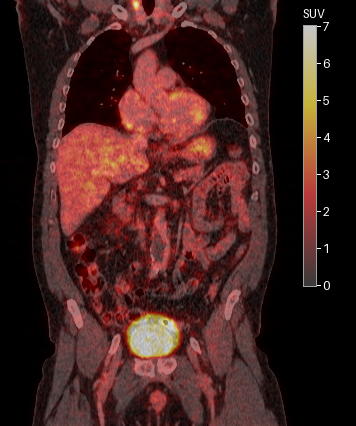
PET/CT with FDG, coronal view; fused image.
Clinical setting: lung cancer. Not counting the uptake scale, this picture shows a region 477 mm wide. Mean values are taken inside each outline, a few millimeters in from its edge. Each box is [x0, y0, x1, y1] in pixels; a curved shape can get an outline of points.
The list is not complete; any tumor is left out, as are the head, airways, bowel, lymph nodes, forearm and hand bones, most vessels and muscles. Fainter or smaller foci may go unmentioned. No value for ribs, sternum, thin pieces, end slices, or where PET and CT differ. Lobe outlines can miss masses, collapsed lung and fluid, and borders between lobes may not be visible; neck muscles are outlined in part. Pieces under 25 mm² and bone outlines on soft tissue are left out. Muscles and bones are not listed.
The plane lies in the middle of the trunk.
Structures:
- Urinary bladder: [131, 325, 171, 357]; peak above SUV 7, the top of the scale
- Liver: [56, 122, 147, 235] and [172, 139, 181, 144]; SUVmean 2.6
- Right lower lobe: [63, 124, 77, 134]
- Right middle lobe: [63, 86, 126, 128]; SUVmean 0.5
- Left upper lobe: [164, 28, 245, 125]; SUVmean 0.5
- Right upper lobe: [70, 30, 130, 89]; SUVmean 0.5
- Pancreas: [176, 165, 203, 181]; SUVmean 1.9
- Stomach: [161, 137, 215, 162]; SUVmean 2.8
- Left thyroid lobe: [147, 0, 164, 23]; SUVmean 1.7
- Right thyroid lobe: [132, 0, 146, 25]; SUVmean 1.8 outside the focus
- Myocardium: outline 176,90 191,90 207,101 207,119 201,127 190,134 167,134 159,128 159,116 169,128 183,129 189,128 194,124 201,113 201,107 194,98 168,97 171,92; SUVmean 2.6
- Right atrium: [118, 90, 154, 132]; SUVmean 2.2
- Left ventricle: [156, 96, 200, 128]; SUVmean 2.2
- Aorta: [133, 51, 164, 104] and [150, 208, 169, 267]; SUVmean 1.7
- Left external iliac or femoral artery: [190, 336, 198, 350]
- Left common iliac artery: [159, 266, 164, 271]
- Right external iliac or femoral artery: outline 115,334 119,334 119,341 116,345 116,348 114,349 114,352 111,353 111,356 105,363 106,357 112,344 112,338
- Right common iliac artery: [148, 266, 158, 279]
- Left external iliac or femoral vein: [186, 343, 197, 369]; SUVmean 1.4
- Right external iliac or femoral vein: [106, 345, 121, 380]; SUVmean 1.4
- Inferior vena cava: [136, 210, 144, 250] and [129, 133, 146, 151]; SUVmean 2.5
- Portal and splenic vein: [95, 171, 114, 175] and [173, 176, 181, 181]
- Pulmonary artery: [157, 68, 174, 87]; SUVmean 1.9
On PET there is increased uptake at [127, 313, 179, 356], in or next to the urinary bladder (peak above SUV 7, the top of the scale).
A focus of increased uptake lies in the right thyroid lobe, at [132, 2, 138, 8]; peak above SUV 7, the top of the scale.